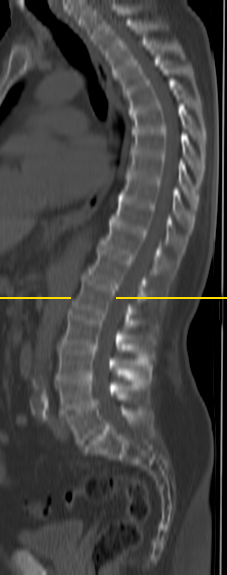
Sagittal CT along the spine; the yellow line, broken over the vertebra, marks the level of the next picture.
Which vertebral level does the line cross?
The line crosses the L1 vertebral body.
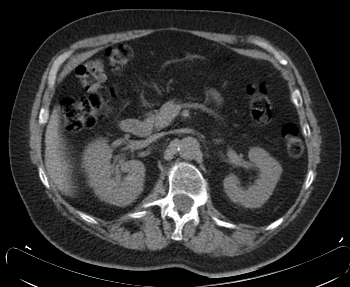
CT, axial slice, soft-tissue window.
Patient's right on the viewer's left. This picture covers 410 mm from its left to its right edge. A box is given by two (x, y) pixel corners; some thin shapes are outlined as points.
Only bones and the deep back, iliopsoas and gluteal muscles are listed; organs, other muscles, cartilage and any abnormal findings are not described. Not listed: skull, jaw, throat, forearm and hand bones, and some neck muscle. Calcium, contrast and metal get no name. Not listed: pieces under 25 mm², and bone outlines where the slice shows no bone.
On this slice:
Part of T12: (168, 210)-(192, 239)
L1 vertebra: outline (182, 163) (193, 166) (205, 182) (205, 196) (196, 207) (197, 223) (191, 213) (195, 201) (185, 193) (176, 193) (171, 197) (172, 207) (163, 217) (159, 205) (148, 205) (167, 197) (170, 171)
Left 8th rib: (294, 91)-(301, 105)
Left 9th rib: (304, 125)-(309, 135)
Left 10th rib: (306, 172)-(312, 187)
Left 11th rib: (266, 219)-(282, 229)
Left 12th rib: (213, 218)-(235, 227)
Right 9th rib: (39, 110)-(43, 122)
Right 10th rib: (39, 169)-(48, 187)
Right 11th rib: (79, 213)-(96, 223)
Right 12th rib: (130, 212)-(145, 217)
Left deep back muscles: (185, 222)-(249, 254)
Right deep back muscles: (112, 217)-(170, 248)
Right psoas: (155, 181)-(162, 193)